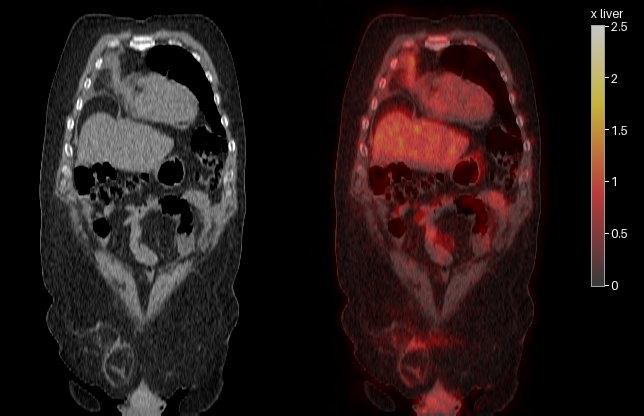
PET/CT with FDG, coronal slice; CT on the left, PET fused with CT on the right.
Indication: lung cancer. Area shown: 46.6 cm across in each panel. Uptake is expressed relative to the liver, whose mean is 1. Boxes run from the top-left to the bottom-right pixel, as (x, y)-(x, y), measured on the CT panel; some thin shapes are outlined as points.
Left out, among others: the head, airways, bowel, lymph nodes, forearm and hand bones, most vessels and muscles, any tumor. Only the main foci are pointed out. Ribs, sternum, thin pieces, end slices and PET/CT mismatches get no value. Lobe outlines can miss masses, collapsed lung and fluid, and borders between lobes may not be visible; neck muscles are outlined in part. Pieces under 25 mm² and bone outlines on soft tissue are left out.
The plane lies in the front part of the trunk.
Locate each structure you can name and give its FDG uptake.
| Structure | Location | Uptake |
|---|---|---|
| liver | (75, 113)-(173, 171) | here 0.9 times the whole liver's mean |
| left lower lobe | (212, 119)-(224, 133) | - |
| left upper lobe | outline (154, 47) (180, 47) (181, 50) (186, 50) (187, 53) (193, 56) (195, 62) (204, 72) (204, 77) (209, 81) (213, 102) (219, 118) (216, 118) (215, 121) (208, 121) (205, 118) (200, 100) (194, 91) (188, 87) (187, 83) (181, 83) (176, 77) (171, 77) (170, 74) (162, 74) (157, 68) (150, 68) (147, 65) (148, 53) | mean uptake 0.2 times the liver's |
| stomach | (140, 156)-(185, 184) | mean uptake 0.3 times the liver's |
| myocardium | (159, 84)-(197, 121) | - |
| left ventricle | (167, 91)-(192, 118) | mean uptake 0.6 times the liver's |
| right ventricle | (128, 75)-(173, 124) | mean uptake 0.6 times the liver's |
| sternum | (130, 38)-(153, 49) | - |
| right ribs | (108, 41)-(113, 46) and (96, 59)-(101, 68) and (84, 78)-(89, 87) and (77, 100)-(81, 108) and (67, 119)-(72, 127) and (65, 144)-(72, 155) | - |
| left ribs | (193, 53)-(198, 62) and (206, 72)-(211, 80) and (214, 94)-(218, 102) and (221, 116)-(227, 124) and (229, 141)-(234, 149) and (227, 172)-(232, 177) | - |